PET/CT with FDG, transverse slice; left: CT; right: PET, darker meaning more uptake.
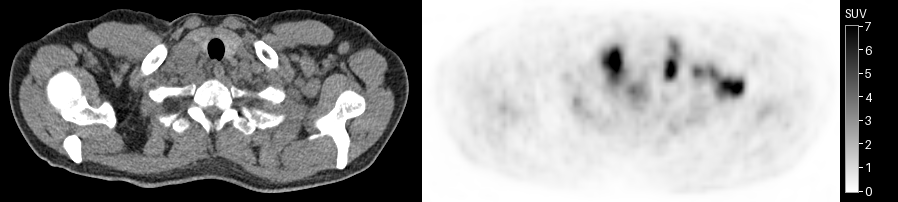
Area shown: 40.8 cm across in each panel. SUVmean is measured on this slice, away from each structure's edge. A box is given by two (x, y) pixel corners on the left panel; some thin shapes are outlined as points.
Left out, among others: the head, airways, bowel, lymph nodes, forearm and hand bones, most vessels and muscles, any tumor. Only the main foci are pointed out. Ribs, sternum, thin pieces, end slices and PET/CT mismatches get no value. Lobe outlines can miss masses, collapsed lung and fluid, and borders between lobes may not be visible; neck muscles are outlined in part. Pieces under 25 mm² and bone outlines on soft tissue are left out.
Level of the lower cervical spine.
On this slice:
Left lobe of the thyroid: (218, 31)-(238, 59); mean SUV 1.1
Right lobe of the thyroid: (192, 29)-(217, 51); mean SUV 1.1
Left paraspinal muscles (part): (219, 127)-(248, 158); mean SUV 0.9
Right paraspinal muscles (part): (176, 124)-(207, 154); mean SUV 0.7
Left clavicle: (254, 41)-(278, 70); mean SUV 1.2
Right clavicle: (141, 44)-(167, 77); mean SUV 0.8
Right humerus: (46, 71)-(84, 113); mean SUV 1.0
Left scapula: (312, 90)-(364, 168); mean SUV 1.2
Right scapula: (60, 97)-(115, 127) and (63, 135)-(81, 161); mean SUV 1.2
Vertebrae (parts of two levels): (194, 81)-(231, 108) and (187, 109)-(209, 131) and (223, 110)-(254, 134) and (215, 116)-(231, 129) and (174, 120)-(186, 131); mean SUV 2.7
Right ribs: (149, 87)-(193, 101) and (160, 116)-(174, 124)
Left ribs: (259, 88)-(284, 101) and (233, 89)-(242, 96) and (242, 108)-(281, 127)
A focus of increased uptake lies in the lower neck, right of the midline, next to the right lobe of the thyroid and the spine, at (178, 45)-(205, 87); peak above the display maximum of SUV 7. There is a focus of increased uptake in the lower neck, far left of the midline (peak above the display maximum of SUV 7), at (270, 66)-(322, 98). Focal uptake in the lower neck, left of the midline, next to the left clavicle, at (241, 40)-(257, 81): peak above the display maximum of SUV 7.